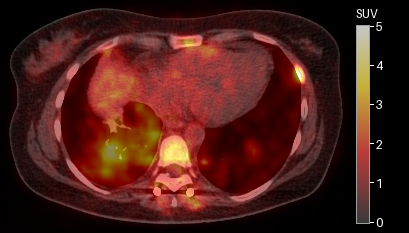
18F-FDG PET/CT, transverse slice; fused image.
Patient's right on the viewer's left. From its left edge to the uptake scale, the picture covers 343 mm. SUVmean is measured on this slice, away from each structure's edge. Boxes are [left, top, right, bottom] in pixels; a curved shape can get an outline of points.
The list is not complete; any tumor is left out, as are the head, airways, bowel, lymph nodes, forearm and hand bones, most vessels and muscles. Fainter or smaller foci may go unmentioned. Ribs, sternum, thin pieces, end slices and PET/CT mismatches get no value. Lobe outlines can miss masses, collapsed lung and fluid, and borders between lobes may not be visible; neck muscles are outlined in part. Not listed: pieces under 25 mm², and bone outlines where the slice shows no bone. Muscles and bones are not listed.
Level of the lung bases and upper abdomen.
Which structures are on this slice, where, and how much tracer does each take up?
Liver, [91, 62, 130, 116], mean SUV 2.2. The lower lobe of the left lung is at [197, 93, 299, 192], mean SUV 0.9. Lower lobe of the right lung, [62, 88, 161, 187] and [150, 143, 156, 154], mean SUV 1.3. The middle lobe of the right lung is at [70, 56, 98, 90]. Upper lobe of the left lung at [262, 48, 299, 101]. The heart muscle is at outline 254,46 266,51 270,59 269,81 258,101 249,112 229,122 219,124 205,118 203,113 229,113 246,102 262,78 264,59 253,52 240,56 203,88 194,102 191,91 196,83 223,60, mean SUV 1.0. The left atrium is at [194, 103, 202, 112]. The right atrium is at [140, 68, 189, 112], mean SUV 1.5. The left ventricle is at [197, 53, 263, 113], mean SUV 1.1. Right ventricle [168, 46, 235, 92]: mean SUV 1.6. Aorta, [183, 123, 204, 145], mean SUV 1.5.
There is a focus of increased uptake at the edge of a left rib (peak above the display maximum of SUV 5), at [294, 69, 301, 81]. A focus of increased uptake lies in the right lung field, in or next to the lower lobe of the right lung, at [102, 140, 126, 164]; SUV up to 4.5 here. Focal uptake in the right lung field, in or next to the lower lobe of the right lung, at [141, 156, 152, 162]: SUV up to 3.7 here. There is a focus of increased uptake in the right lung field, in or next to the lower lobe of the right lung (SUV up to 3.5 here), at [102, 168, 109, 173].